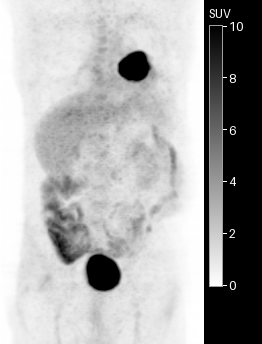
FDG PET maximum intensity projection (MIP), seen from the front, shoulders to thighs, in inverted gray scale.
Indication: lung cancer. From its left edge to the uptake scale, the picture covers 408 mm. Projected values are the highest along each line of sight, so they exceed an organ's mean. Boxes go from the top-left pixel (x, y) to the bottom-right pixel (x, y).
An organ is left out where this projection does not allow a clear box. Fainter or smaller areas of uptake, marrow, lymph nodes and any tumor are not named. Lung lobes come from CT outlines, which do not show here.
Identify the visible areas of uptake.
Visible uptake, head to foot:
- Liver: (30, 92) to (138, 170); around SUV 3.1 as projected
- Spleen: (123, 94) to (170, 138); around SUV 2.3 as projected
- Left kidney: (119, 133) to (158, 192); SUV up to 4.1 here
- Right kidney: (40, 133) to (80, 192); SUV up to 4.2 here
- Bladder: (66, 245) to (121, 296); peak above the display maximum of SUV 10
An area of increased uptake lies in the left lung field, in or next to the lower lobe of the left lung, covering (116, 50) to (152, 83); peak above the display maximum of SUV 10. A focus of increased uptake lies in the chest, near the midline, at (92, 64) to (102, 75); SUV up to 4.6 here.
Further increased uptake at (49, 175) to (79, 195), (169, 148) to (175, 170), (108, 241) to (120, 252) and (131, 220) to (138, 231) (brightest of these: SUV up to 6.0 here) lies outside the named organs, though on this projection it may overlap them. There is also increased uptake at (43, 196) to (88, 264) on this projection (SUV up to 9.9 here).